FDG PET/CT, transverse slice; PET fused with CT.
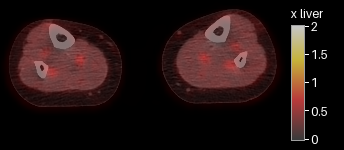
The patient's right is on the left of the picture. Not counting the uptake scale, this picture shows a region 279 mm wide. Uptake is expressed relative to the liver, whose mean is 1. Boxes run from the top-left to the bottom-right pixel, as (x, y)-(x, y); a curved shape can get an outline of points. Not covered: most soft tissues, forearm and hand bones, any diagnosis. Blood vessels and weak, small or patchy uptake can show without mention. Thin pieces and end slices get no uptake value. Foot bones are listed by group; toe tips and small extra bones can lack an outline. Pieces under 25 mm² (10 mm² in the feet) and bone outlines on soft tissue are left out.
The slice passes through the lower legs.
The left fibula is at (234, 51)-(246, 67). Right fibula at (35, 61)-(47, 77). Left tibia, (205, 15)-(230, 43), about 0.2 x liver. The right tibia is at (49, 24)-(74, 49), about 0.1 x liver.